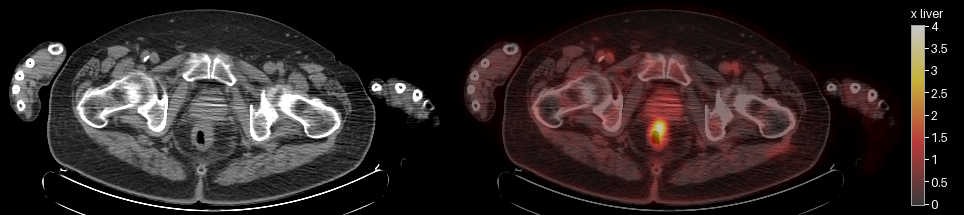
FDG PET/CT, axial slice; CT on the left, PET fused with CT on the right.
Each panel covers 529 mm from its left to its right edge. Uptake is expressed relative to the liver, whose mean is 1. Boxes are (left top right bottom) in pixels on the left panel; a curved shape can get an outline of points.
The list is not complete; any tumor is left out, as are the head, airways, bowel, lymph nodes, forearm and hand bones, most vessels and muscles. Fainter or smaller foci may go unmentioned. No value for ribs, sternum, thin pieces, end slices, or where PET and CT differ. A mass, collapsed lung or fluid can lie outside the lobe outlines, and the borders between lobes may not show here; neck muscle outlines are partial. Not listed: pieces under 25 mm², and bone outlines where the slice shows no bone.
Pelvic level.
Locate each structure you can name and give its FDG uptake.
| Structure | Location | Uptake |
|---|---|---|
| left femoral artery | (276 62 283 70) | - |
| right femoral artery | (141 51 148 60) | - |
| left femoral vein | (263 62 275 72) | - |
| right femoral vein | (149 53 158 62) | - |
| left gluteus maximus | (217 144 330 184) | mean uptake 0.4 times the liver's |
| right gluteus maximus | (91 131 183 179) | mean uptake 0.4 times the liver's |
| left iliopsoas | (290 72 308 92) | - |
| right iliopsoas | (115 58 134 74) | mean uptake 0.5 times the liver's |
| left ischium | (249 104 277 141) | mean uptake 0.5 times the liver's |
| left pubic bone | (211 56 235 85) | mean uptake 0.6 times the liver's |
| right acetabulum and ischium | (138 94 167 131) | mean uptake 0.6 times the liver's |
| right pubic bone | (183 55 210 80) | mean uptake 0.7 times the liver's |
| left femur | (263 89 339 137) | mean uptake 0.3 times the liver's |
| right femur | (77 72 154 127) | mean uptake 0.4 times the liver's |
There is also increased uptake at (195 120 210 141) (peak uptake 3.9 times the liver's mean).